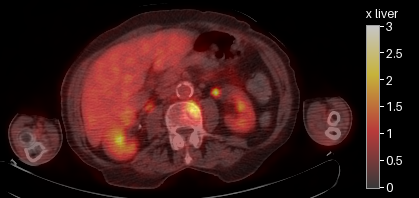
18F-FDG PET/CT, axial slice; fused image.
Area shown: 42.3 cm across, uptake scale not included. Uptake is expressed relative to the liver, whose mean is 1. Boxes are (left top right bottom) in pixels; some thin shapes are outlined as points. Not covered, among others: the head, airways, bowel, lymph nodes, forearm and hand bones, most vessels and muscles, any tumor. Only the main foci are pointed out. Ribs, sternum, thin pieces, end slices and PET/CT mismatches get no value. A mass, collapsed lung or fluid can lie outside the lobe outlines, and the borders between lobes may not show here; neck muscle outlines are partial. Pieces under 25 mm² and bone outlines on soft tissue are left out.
The slice passes through the abdomen.
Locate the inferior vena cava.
At (160 88 174 97).
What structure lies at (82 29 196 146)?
Liver, mean uptake on this slice 1.0 times the whole liver's mean.
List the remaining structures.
Left kidney: (221 85 255 132); mean uptake 1.1 times the liver's
Left deep back muscles: (193 142 237 167); mean uptake 0.3 times the liver's
Aorta: (175 82 192 97); mean uptake 0.8 times the liver's
Left psoas: (201 100 217 129); mean uptake 0.5 times the liver's
Stomach: (206 35 236 68)
Right deep back muscles: (136 150 182 174); mean uptake 0.4 times the liver's
Pancreas: (161 65 182 84)
Right kidney: (102 115 136 160); mean uptake 1.4 times the liver's
Vertebrae (parts of two levels): (166 102 210 148) and (189 137 196 146) and (177 138 183 146) and (185 154 190 163); mean uptake 1.0 times the liver's
Right psoas: (146 107 162 137); mean uptake 0.5 times the liver's
On PET there is increased uptake at (214 90 217 94), in or next to the left kidney (peak uptake 2.5 times the liver's mean). Increased uptake in or close to the right kidney lies at (116 135 121 144); peak uptake 2.4 times the liver's mean.